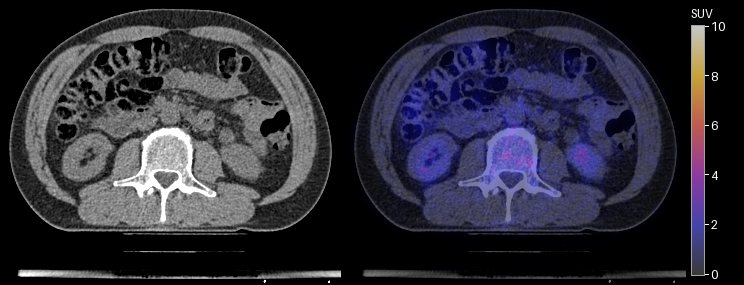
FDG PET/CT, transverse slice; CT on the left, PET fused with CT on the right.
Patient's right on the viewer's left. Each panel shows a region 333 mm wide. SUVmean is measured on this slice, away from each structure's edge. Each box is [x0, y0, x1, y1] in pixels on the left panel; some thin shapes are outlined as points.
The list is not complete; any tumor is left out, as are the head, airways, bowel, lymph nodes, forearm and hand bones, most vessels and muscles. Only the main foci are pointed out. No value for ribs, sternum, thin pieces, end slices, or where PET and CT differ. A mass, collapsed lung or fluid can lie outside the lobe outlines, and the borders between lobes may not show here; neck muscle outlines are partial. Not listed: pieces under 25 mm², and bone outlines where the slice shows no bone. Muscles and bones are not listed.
Abdomen.
[{"structure": "left kidney", "location": "[222, 144, 261, 177]", "uptake": "SUVmean about 2.1"}, {"structure": "right kidney", "location": "[62, 133, 112, 180]", "uptake": "SUVmean about 1.7"}, {"structure": "aorta", "location": "[159, 110, 179, 123]", "uptake": "SUVmean about 1.5"}, {"structure": "inferior vena cava", "location": "[137, 117, 156, 129]"}]